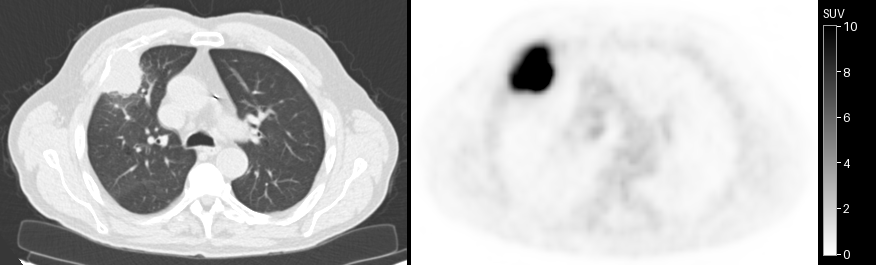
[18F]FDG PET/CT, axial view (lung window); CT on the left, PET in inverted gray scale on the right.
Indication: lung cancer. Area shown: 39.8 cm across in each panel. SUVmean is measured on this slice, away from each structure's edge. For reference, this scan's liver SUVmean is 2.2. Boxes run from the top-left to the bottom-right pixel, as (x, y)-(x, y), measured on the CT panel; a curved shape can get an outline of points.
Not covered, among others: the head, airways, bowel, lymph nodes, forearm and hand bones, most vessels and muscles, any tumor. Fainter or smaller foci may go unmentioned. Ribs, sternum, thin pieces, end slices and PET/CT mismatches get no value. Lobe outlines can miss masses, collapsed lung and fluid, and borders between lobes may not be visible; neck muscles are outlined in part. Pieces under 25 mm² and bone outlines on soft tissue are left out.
Chest.
[{"structure": "left lower lobe", "location": "(231, 156)-(316, 212)", "uptake": "SUVmean 0.4, well below the liver"}, {"structure": "right lower lobe", "location": "outline (195, 155) (182, 191) (165, 208) (150, 214) (137, 214) (127, 211) (112, 197) (141, 184) (187, 172)", "uptake": "SUVmean 0.5, well below the liver"}, {"structure": "left upper lobe", "location": "(209, 49)-(325, 172)", "uptake": "SUVmean 0.4, well below the liver"}, {"structure": "right upper lobe", "location": "(87, 45)-(196, 195)", "uptake": "SUVmean 0.5, well below the liver"}, {"structure": "aorta", "location": "(169, 75)-(208, 111) and (215, 147)-(247, 177)", "uptake": "SUVmean 1.7, below the liver"}, {"structure": "pulmonary artery", "location": "(223, 119)-(239, 134)"}, {"structure": "left deep back muscles", "location": "(212, 216)-(245, 237)", "uptake": "SUVmean 0.9"}, {"structure": "right deep back muscles", "location": "(169, 216)-(200, 235)", "uptake": "SUVmean 1.2"}, {"structure": "left scapula", "location": "outline (358, 158) (365, 161) (364, 170) (349, 183) (342, 197) (318, 216) (311, 232) (306, 235) (314, 215) (330, 205) (341, 194)"}, {"structure": "right scapula", "location": "outline (49, 149) (57, 155) (68, 189) (91, 207) (106, 231) (98, 230) (90, 210) (66, 190) (60, 173) (44, 157) (44, 152)"}, {"structure": "sternum", "location": "(191, 31)-(223, 45)"}, {"structure": "vertebrae (parts of two levels)", "location": "(189, 164)-(223, 198) and (211, 199)-(222, 211) and (192, 201)-(200, 209) and (191, 207)-(211, 235) and (224, 210)-(243, 221)"}, {"structure": "right ribs", "location": "outline (131, 42) (137, 46) (136, 48) (131, 52) (125, 49) (125, 55) (117, 61) (116, 66) (111, 68) (101, 81) (107, 58) and (75, 127)-(83, 158) and (84, 173)-(102, 203) and outline (188, 189) (192, 199) (181, 210) (167, 219) (147, 223) (148, 220) (161, 217) (173, 209) (184, 198)"}, {"structure": "left ribs", "location": "(272, 53)-(307, 88) and (325, 112)-(334, 135) and (326, 149)-(334, 172) and outline (227, 185) (231, 196) (249, 209) (249, 223) (240, 212) (223, 199) (223, 191) and outline (321, 186) (322, 191) (319, 197) (305, 214) (287, 225) (275, 223) (293, 216) (309, 195) and (252, 212)-(268, 223)"}]
Focal uptake in the chest, right of the midline, next to the right upper lobe, at (96, 41)-(144, 94): peak above SUV 10, the top of the scale.